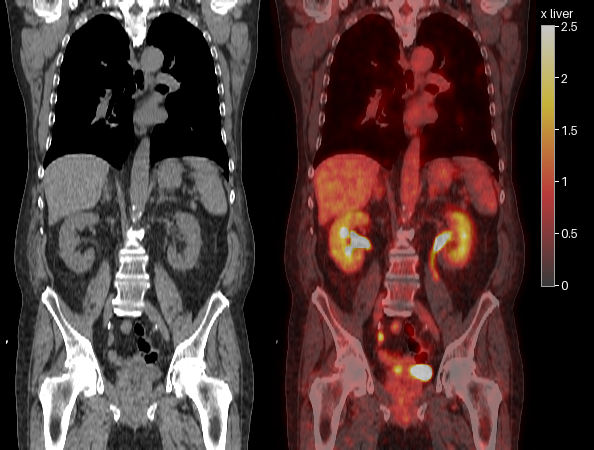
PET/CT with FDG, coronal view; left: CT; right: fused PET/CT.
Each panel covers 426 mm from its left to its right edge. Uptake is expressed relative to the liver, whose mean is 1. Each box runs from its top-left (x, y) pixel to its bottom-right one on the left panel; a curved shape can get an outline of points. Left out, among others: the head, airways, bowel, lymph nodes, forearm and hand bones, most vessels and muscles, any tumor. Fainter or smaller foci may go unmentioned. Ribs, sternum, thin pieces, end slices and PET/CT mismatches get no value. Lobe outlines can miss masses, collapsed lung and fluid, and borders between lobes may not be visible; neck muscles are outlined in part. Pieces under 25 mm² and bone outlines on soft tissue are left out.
The plane lies in the middle of the trunk.
Anatomy and uptake:
Left adrenal: (158, 191) to (170, 202)
Right adrenal: (101, 178) to (111, 202)
Bladder: (117, 366) to (160, 380); peak above the display maximum of 2.5 x liver
Left kidney: (168, 212) to (201, 271); about 1.3 x liver
Right kidney: (59, 212) to (97, 271); about 1.5 x liver
Liver: (44, 153) to (108, 224); mean uptake on this slice 1.1 times the whole liver's mean
Lower lobe of the left lung: (149, 106) to (228, 177); about 0.2 x liver
Lower lobe of the right lung: (44, 69) to (134, 168); about 0.2 x liver
Middle lobe of the right lung: (55, 91) to (88, 121); about 0.2 x liver
Upper lobe of the left lung: (147, 16) to (219, 118); about 0.2 x liver
Upper lobe of the right lung: (58, 16) to (129, 93); about 0.2 x liver
Pancreas: (190, 203) to (195, 208)
Spleen: (185, 156) to (227, 215); about 0.7 x liver
Stomach with its contents: (158, 159) to (181, 190); about 0.8 x liver
Left atrium: (141, 112) to (149, 118)
Aorta: (130, 137) to (148, 224) and (141, 47) to (163, 71); about 0.8 x liver
Left iliac vein: outline (145, 300) (148, 300) (157, 309) (158, 315) (167, 328) (168, 340) (164, 340) (158, 325) (144, 311); about 0.7 x liver
Right iliac vein: (103, 294) to (113, 327)
Pulmonary artery: (158, 75) to (178, 90); about 0.7 x liver
Left gluteus medius: (219, 309) to (236, 374); about 0.2 x liver
Right gluteus medius: (32, 306) to (51, 380); about 0.3 x liver
Left gluteus minimus: (206, 325) to (220, 374); about 0.3 x liver
Right gluteus minimus: (48, 319) to (63, 374); about 0.3 x liver
Left iliopsoas muscle: (156, 269) to (207, 343); about 0.3 x liver
Right iliopsoas muscle: outline (103, 262) (107, 266) (109, 275) (107, 293) (98, 315) (92, 322) (90, 336) (88, 340) (85, 340) (85, 337) (81, 336) (73, 325) (64, 318) (60, 303) (64, 303) (70, 312) (76, 312) (76, 315) (80, 316) (84, 308) (89, 284) (92, 283); about 0.3 x liver
Left iliac bone and acetabulum: outline (213, 294) (222, 294) (228, 300) (228, 305) (225, 305) (222, 311) (218, 312) (218, 315) (210, 325) (206, 343) (203, 347) (204, 368) (185, 365) (181, 371) (177, 371) (174, 375) (173, 383) (171, 384) (172, 390) (168, 393) (166, 384) (175, 350) (198, 330) (204, 321); about 0.3 x liver
Left ischiopubic ramus: (147, 403) to (156, 421)
Right iliac bone and acetabulum: outline (47, 287) (50, 287) (50, 290) (55, 294) (58, 308) (65, 321) (81, 337) (85, 337) (85, 340) (90, 344) (102, 381) (102, 393) (98, 393) (97, 390) (94, 393) (94, 378) (85, 368) (67, 368) (64, 365) (67, 358) (64, 337) (59, 325) (53, 318) (52, 312) (42, 299) (42, 294) (47, 290); about 0.5 x liver
Right ischiopubic ramus: (110, 403) to (119, 421)
Sacrum: (116, 309) to (139, 315)
Left femur: (172, 362) to (231, 449); about 0.3 x liver
Right femur: (40, 362) to (96, 449); about 0.4 x liver
Left humerus: (210, 0) to (236, 8); about 0.3 x liver
Right humerus: (33, 0) to (61, 18); about 0.3 x liver
Left scapula: (211, 3) to (226, 15)
Right scapula: (45, 12) to (60, 21) and (69, 0) to (77, 8)
Vertebrae (parts of six levels): (106, 0) to (133, 8) and (138, 0) to (162, 8) and (122, 9) to (146, 30) and (128, 31) to (144, 46) and (121, 234) to (143, 252) and (116, 256) to (147, 277) and (112, 281) to (148, 305); about 0.6 x liver
Right ribs: (111, 9) to (121, 18) and (76, 19) to (85, 27) and (62, 37) to (68, 46) and (57, 53) to (62, 65) and (53, 75) to (58, 86) and (51, 94) to (56, 105) and (49, 112) to (54, 124) and (46, 137) to (50, 149) and (38, 166) to (43, 177) and (38, 197) to (42, 208)
Left ribs: (164, 0) to (168, 5) and (148, 12) to (158, 18) and (188, 19) to (196, 24) and (204, 31) to (209, 40) and (211, 47) to (217, 58) and (215, 66) to (220, 74) and (218, 84) to (222, 93) and (219, 103) to (224, 115) and (221, 131) to (225, 143) and (229, 159) to (233, 171) and (230, 191) to (233, 202)
On PET there is increased uptake at (126, 369) to (129, 371) and (140, 366) to (161, 380), in or next to the bladder (highest among them: peak above the display maximum of 2.5 x liver). Increased uptake in or close to the left kidney lies at (163, 231) to (179, 252), (191, 231) to (195, 236) and (191, 247) to (192, 252); brightest of these: peak above the display maximum of 2.5 x liver. Increased uptake in or close to the right kidney lies at (70, 228) to (78, 236) and (75, 231) to (99, 255); brightest of these: peak above the display maximum of 2.5 x liver.
Further areas of uptake in the abdomen or pelvis: (109, 334) to (111, 336); up to 2.2 x liver.